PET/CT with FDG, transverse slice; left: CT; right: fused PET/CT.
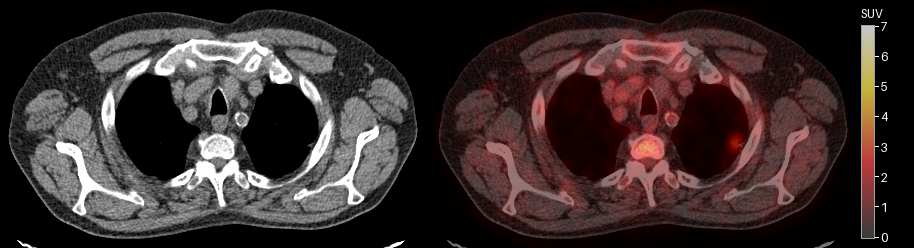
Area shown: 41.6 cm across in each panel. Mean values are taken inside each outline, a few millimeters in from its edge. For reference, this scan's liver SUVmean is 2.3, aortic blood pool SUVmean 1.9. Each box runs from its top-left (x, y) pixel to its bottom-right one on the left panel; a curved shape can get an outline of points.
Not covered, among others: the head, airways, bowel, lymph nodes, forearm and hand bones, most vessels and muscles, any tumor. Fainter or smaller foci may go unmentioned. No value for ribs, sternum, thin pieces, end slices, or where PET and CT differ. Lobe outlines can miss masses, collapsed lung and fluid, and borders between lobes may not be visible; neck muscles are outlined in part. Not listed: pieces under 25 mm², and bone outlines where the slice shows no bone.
Level of the thoracic inlet.
The left upper lobe is at (243, 86) to (315, 175), SUVmean about 0.4, well below the liver. The right upper lobe is at (116, 76) to (195, 178), SUVmean about 0.5, well below the liver. Left thyroid lobe at (223, 77) to (235, 99). Left deep back muscles, (224, 179) to (252, 203), SUVmean about 0.8. Right deep back muscles (181, 181) to (214, 206): SUVmean about 0.8. Left clavicle at (244, 54) to (261, 72). Right clavicle: (185, 59) to (195, 68). Left scapula, outline (374, 127) (378, 133) (361, 148) (353, 175) (353, 186) (362, 196) (360, 201) (349, 203) (348, 190) (342, 185) (327, 185) (318, 192) (295, 198) (303, 189) (317, 190) (345, 175) (353, 163) (358, 136), SUVmean about 0.9. Right scapula, outline (58, 142) (77, 146) (88, 173) (104, 188) (126, 195) (134, 191) (142, 204) (93, 190) (84, 199) (85, 212) (74, 211) (80, 194) (77, 165) (71, 156) (58, 150), SUVmean about 0.9. The sternum is at (191, 40) to (252, 63). Vertebrae (parts of two levels) (201, 133) to (234, 158) and (226, 161) to (235, 171) and (199, 163) to (211, 168) and outline (233, 166) (237, 168) (231, 174) (227, 174) (222, 181) (223, 205) (221, 205) (209, 176) (201, 174) (198, 167) (201, 169) (212, 167) (218, 173) (222, 172) (224, 167) (227, 172) and (187, 172) to (200, 188) and (235, 172) to (248, 188): SUVmean about 2.7. Right ribs at (127, 61) to (148, 78) and (155, 67) to (171, 74) and (102, 93) to (114, 131) and (170, 168) to (195, 186). Left ribs at (270, 67) to (291, 83) and (300, 76) to (320, 101) and outline (327, 122) (329, 122) (329, 135) (322, 154) (308, 171) (289, 182) (309, 165) (313, 149) (320, 140) and (246, 171) to (275, 188).